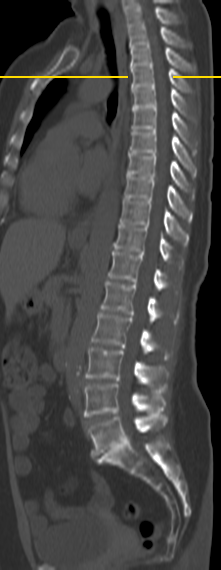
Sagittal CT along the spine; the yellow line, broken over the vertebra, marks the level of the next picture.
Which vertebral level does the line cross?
Level: T4.
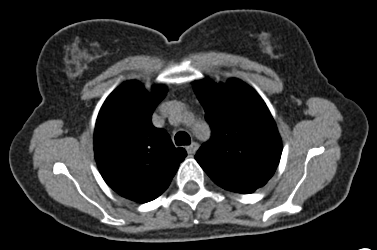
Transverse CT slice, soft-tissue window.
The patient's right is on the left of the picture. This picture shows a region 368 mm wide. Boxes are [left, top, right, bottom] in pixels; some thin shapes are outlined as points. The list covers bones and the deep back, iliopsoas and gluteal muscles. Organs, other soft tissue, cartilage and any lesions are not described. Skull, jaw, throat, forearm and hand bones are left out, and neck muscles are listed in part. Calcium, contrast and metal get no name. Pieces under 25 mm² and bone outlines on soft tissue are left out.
[{"structure": "T4", "location": "outline 190,158 203,170 204,189 218,193 221,200 204,196 193,208 184,200 173,199 164,206 167,198 179,191 177,172"}, {"structure": "left rib 2", "location": "[254, 85, 275, 116]"}, {"structure": "left rib 3", "location": "[279, 144, 287, 172]"}, {"structure": "left rib 4", "location": "[239, 195, 261, 202]"}, {"structure": "right rib 2", "location": "[90, 87, 113, 134]"}, {"structure": "right rib 3", "location": "[91, 166, 113, 199]"}, {"structure": "right rib 4", "location": "[139, 197, 165, 209]"}, {"structure": "sternum", "location": "[159, 61, 199, 82]"}, {"structure": "left scapula", "location": "outline 317,147 323,147 323,151 309,159 305,176 291,199 298,209 292,212 280,211 265,220 266,211 281,205 289,197 304,174 308,152"}, {"structure": "right scapula", "location": "outline 57,162 65,166 80,190 89,199 109,216 122,221 120,223 104,221 102,211 79,192 69,177 53,171 53,166"}, {"structure": "left paraspinal muscles", "location": "[197, 200, 227, 219]"}, {"structure": "right paraspinal muscles", "location": "[160, 201, 190, 222]"}]